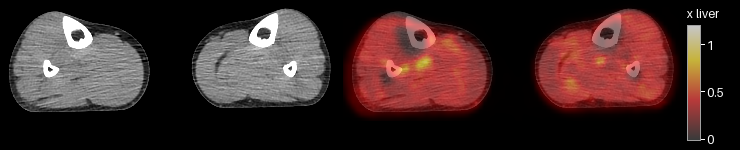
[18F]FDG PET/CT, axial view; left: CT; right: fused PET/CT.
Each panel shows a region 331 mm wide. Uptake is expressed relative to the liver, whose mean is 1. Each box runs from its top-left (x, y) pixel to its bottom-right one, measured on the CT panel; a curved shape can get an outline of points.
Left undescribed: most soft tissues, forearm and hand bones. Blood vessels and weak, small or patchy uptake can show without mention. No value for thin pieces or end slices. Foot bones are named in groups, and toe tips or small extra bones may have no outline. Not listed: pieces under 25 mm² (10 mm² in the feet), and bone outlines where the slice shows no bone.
Lower legs.
The left fibula is at (283, 61) to (296, 76). Right fibula: (43, 60) to (58, 77). Left tibia, (249, 13) to (278, 47), mean uptake 0.1 times the liver's. Right tibia, (62, 16) to (92, 49), mean uptake 0.2 times the liver's.